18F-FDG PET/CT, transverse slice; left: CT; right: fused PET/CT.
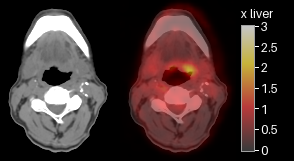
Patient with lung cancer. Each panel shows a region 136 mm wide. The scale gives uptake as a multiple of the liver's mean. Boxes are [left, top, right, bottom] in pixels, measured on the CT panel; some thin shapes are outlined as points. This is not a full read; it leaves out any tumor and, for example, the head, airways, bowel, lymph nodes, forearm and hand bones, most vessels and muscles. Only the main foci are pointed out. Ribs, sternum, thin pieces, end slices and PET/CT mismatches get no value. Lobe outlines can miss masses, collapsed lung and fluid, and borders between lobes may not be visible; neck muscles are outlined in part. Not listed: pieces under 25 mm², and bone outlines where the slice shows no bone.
Level of the middle cervical spine.
The cervical vertebrae (parts of two levels) are at [46, 86, 63, 103] and [63, 90, 80, 106] and [32, 99, 44, 106] and outline 77,104 79,104 77,108 61,117 61,122 58,122 48,113 33,108 34,105 44,105 49,111 58,115 67,107.
There is a focus of increased uptake at the level of the middle of the neck, left of the midline, in front of the spine (peak uptake 2.1 times the liver's mean), at [63, 64, 75, 75].